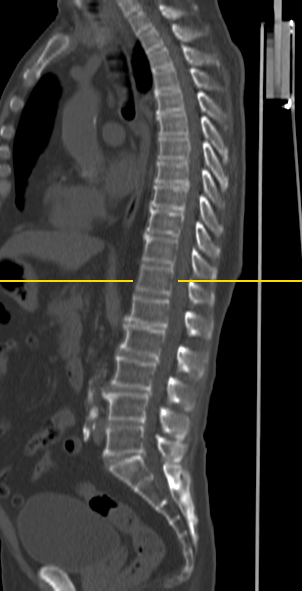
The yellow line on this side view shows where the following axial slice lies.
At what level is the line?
The slice is at T12.
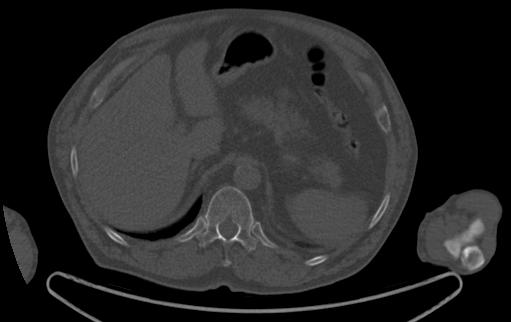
CT, axial slice, bone window.
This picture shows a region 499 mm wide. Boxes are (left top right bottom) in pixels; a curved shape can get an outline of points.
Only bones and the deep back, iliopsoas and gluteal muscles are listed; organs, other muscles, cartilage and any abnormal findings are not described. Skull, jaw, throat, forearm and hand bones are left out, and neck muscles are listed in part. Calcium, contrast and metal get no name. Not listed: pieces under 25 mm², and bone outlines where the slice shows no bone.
| Structure | Location |
|---|---|
| T12 vertebra | (200 187 256 250) |
| left 9th rib | (375 110 390 130) |
| left 10th rib | (369 193 390 227) |
| left 11th rib | (306 254 327 264) |
| left 12th rib | (252 222 276 247) |
| right 9th rib | (91 90 102 106) |
| right 10th rib | (71 147 77 175) |
| right 11th rib | (104 227 126 244) |
| right 12th rib | (175 217 204 241) |
| left humerus | (444 218 484 258) |
| left deep back muscles | (234 250 300 283) |
| right deep back muscles | (141 244 219 273) |